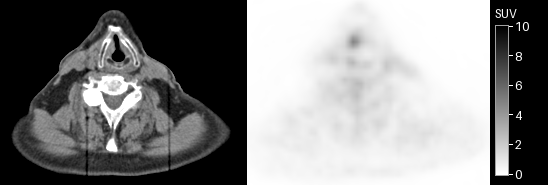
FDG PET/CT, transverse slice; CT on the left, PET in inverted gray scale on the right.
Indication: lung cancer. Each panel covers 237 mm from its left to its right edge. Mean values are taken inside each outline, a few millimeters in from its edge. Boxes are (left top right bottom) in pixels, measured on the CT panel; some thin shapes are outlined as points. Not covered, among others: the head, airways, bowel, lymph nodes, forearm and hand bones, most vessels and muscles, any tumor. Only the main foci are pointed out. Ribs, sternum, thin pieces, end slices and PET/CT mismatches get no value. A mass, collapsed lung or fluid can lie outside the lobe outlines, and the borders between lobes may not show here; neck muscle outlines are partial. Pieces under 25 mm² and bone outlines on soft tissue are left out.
Middle of the neck.
Structures:
Left paraspinal muscles (part): (121 119 145 144); mean SUV 1.0
Right paraspinal muscles (part): (78 120 102 142); mean SUV 1.1
Cervical vertebrae (parts of three levels): (83 75 140 95) and outline 135,88 142,95 135,105 123,112 115,128 110,127 100,105 87,104 84,99 84,91 95,89 100,92 107,108 117,109 and (107 139 115 150); mean SUV 2.0
There is a focus of increased uptake in the middle of the neck, near the midline, in front of the spine (SUV up to 4.7 here), at (101 34 114 48).